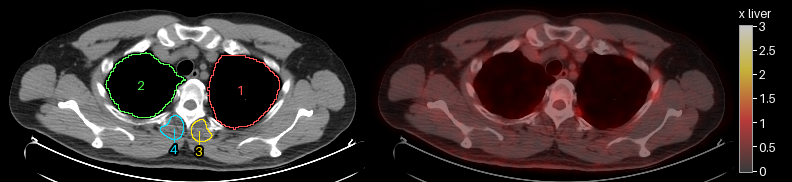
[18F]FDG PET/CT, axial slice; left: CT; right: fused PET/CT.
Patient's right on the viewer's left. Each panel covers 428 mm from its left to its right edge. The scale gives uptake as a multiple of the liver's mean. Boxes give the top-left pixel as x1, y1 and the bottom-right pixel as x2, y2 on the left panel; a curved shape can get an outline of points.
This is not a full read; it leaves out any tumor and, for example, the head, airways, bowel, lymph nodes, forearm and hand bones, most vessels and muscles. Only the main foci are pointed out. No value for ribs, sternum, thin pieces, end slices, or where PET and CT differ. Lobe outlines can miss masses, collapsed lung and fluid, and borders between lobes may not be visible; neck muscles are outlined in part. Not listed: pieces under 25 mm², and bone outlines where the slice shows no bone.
Chest.
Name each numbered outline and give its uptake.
1: left upper lobe, mean uptake 0.2 times the liver's
2: right upper lobe, mean uptake 0.2 times the liver's
3: left deep back muscles, mean uptake 0.4 times the liver's
4: right deep back muscles, mean uptake 0.4 times the liver's
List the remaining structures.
Left clavicle: x1=205 y1=33 x2=220 y2=48
Right clavicle: x1=156 y1=27 x2=174 y2=46
Left scapula: outline 300,109 312,112 309,116 300,116 279,138 276,145 280,154 271,154 271,145 263,140 245,141 256,136 266,138 281,133 292,124
Right scapula: outline 67,100 74,100 88,120 99,125 118,126 132,137 120,130 109,136 106,133 109,131 105,128 98,133 101,144 94,146 94,133 77,113 59,106 60,102
Sternum: x1=192 y1=27 x2=211 y2=40 and x1=174 y1=25 x2=188 y2=39
Vertebrae (parts of three levels): x1=183 y1=80 x2=203 y2=88 and x1=176 y1=89 x2=204 y2=126 and x1=208 y1=124 x2=212 y2=129
Right ribs: x1=125 y1=41 x2=148 y2=55 and x1=102 y1=61 x2=112 y2=73 and x1=98 y1=84 x2=105 y2=97 and outline 108,105 135,122 165,115 160,121 135,124 119,118 108,108
Left ribs: x1=226 y1=42 x2=246 y2=55 and x1=265 y1=57 x2=278 y2=71 and x1=282 y1=82 x2=288 y2=92 and x1=266 y1=101 x2=281 y2=120 and x1=211 y1=119 x2=222 y2=128